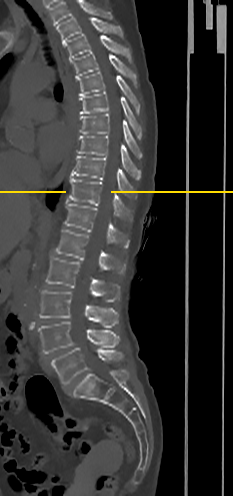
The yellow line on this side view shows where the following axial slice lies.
The line runs through the body of T11.
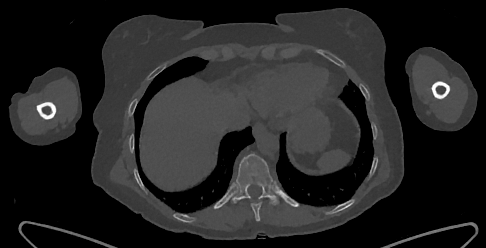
Transverse CT slice, bone window.
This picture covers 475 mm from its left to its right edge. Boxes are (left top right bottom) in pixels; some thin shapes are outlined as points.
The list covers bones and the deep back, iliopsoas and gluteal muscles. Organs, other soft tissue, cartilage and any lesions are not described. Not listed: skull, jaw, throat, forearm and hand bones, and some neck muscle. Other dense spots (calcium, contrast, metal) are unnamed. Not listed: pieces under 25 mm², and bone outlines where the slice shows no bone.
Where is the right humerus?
At (36 100 56 119).
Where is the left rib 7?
At (359 84 369 100).
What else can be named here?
Left paraspinal muscles: (261 204 310 225)
Right rib 11: (212 184 237 209)
T11: (229 154 280 205)
Right rib 9: (134 169 146 192)
Left rib 11: (272 183 300 207)
Right rib 10: (173 213 195 222)
Right paraspinal muscles: (207 203 252 226)
Left rib 6: (321 50 344 66)
Right rib 6: (147 64 166 78)
Left humerus: (432 80 451 97)
Left rib 9: (368 158 377 178)
Right rib 7: (128 99 136 115)
Left rib 10: (325 200 353 214)
Part of T10: (252 206 259 220)
Left rib 8: (371 123 377 138)
Right rib 8: (130 135 133 152)